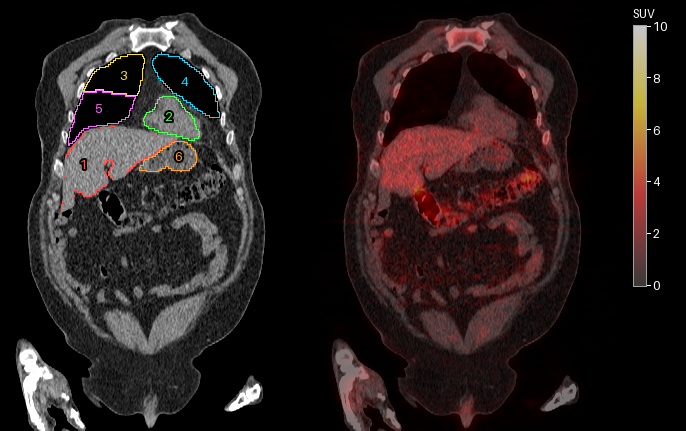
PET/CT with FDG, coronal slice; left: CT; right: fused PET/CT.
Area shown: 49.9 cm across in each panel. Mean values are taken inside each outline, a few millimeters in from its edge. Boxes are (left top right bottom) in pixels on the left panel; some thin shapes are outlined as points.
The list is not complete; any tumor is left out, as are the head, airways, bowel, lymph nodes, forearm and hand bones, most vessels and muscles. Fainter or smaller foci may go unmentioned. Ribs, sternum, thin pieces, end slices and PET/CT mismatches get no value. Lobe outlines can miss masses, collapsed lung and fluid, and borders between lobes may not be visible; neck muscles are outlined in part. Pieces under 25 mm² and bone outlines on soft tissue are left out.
The plane lies in the front part of the trunk.
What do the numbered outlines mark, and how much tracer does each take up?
1: liver, SUVmean about 2.5
2: right ventricle, SUVmean about 1.3, below the liver
3: right upper lobe, SUVmean about 0.4, well below the liver
4: left upper lobe, SUVmean about 0.4, well below the liver
5: right middle lobe, SUVmean about 0.5, well below the liver
6: stomach, SUVmean about 1.4, below the liver
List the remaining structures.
Myocardium: (195 120 198 125)
Left clavicle: (166 22 175 29)
Sternum: (130 26 168 51)
Right ribs: (107 54 114 61) and (87 69 92 76) and (77 84 83 96) and (69 112 72 121) and (62 131 67 141) and (54 161 59 168)
Left ribs: (202 67 207 78) and (215 86 220 98) and (220 112 224 125) and (227 131 232 143)
There is increased uptake outside the named organs at (205 172 217 181) (peak SUV 5.0 in this picture). Uptake is also increased at (97 186 106 194) (peak SUV 5.3 in this picture).